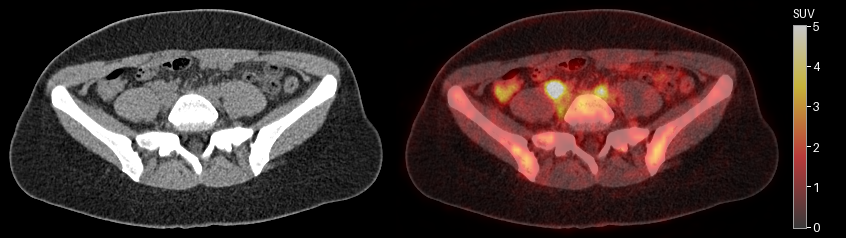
FDG PET/CT, axial view; CT on the left, PET fused with CT on the right.
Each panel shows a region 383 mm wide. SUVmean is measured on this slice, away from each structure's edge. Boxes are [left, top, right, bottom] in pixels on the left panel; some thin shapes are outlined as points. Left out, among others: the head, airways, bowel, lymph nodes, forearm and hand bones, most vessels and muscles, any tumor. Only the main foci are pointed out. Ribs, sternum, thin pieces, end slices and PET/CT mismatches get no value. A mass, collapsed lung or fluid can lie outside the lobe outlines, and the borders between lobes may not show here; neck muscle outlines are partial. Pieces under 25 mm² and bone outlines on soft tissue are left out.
Pelvic level.
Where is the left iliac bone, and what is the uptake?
Outline 326,74 331,74 336,80 333,95 312,107 276,137 268,151 267,161 254,175 249,156 260,129 277,122 304,103; mean SUV 1.9.
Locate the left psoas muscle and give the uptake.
At [220, 82, 264, 115]; mean SUV 0.9.
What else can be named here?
Right gluteus medius: outline 58,113 67,114 108,146 116,156 117,164 104,159 66,132 58,121; mean SUV 0.8
Right iliac artery: [165, 82, 177, 88]
Left iliac artery: [209, 85, 219, 96]
Right paraspinal muscles: [146, 157, 193, 189]; mean SUV 0.8
Right psoas muscle: [115, 86, 157, 119]; mean SUV 1.1
Vertebra: [169, 96, 217, 122]; mean SUV 2.5
Sacrum: outline 152,131 174,134 180,147 196,157 200,172 197,173 192,163 174,148 163,155 158,152 159,147 146,148 138,144 137,136 and [201, 126, 253, 158]; mean SUV 1.4
Right iliac bone: outline 55,85 67,89 74,104 98,125 130,140 131,150 142,163 137,181 123,170 117,154 105,142 62,108 52,104; mean SUV 1.9
Right iliac vein: [160, 89, 176, 107]
Left iliac vein: [198, 86, 219, 105]
Right iliacus muscle: outline 78,100 102,109 124,123 127,130 115,132 98,124 78,107; mean SUV 1.0
Left paraspinal muscles: [205, 156, 247, 185]; mean SUV 0.8
Left iliacus muscle: outline 306,91 310,93 290,112 274,121 258,124 258,120 269,111 301,96; mean SUV 0.8
Left gluteus medius: outline 326,100 330,107 316,132 291,152 277,158 272,156 275,142 286,129; mean SUV 0.8
Further areas of uptake in the abdomen or pelvis: [150, 82, 167, 98]; peak above the display maximum of SUV 5.